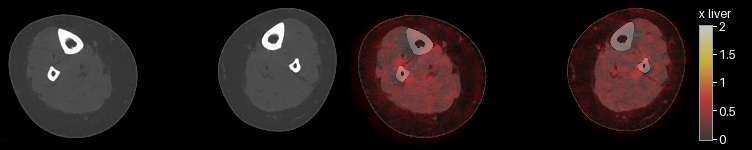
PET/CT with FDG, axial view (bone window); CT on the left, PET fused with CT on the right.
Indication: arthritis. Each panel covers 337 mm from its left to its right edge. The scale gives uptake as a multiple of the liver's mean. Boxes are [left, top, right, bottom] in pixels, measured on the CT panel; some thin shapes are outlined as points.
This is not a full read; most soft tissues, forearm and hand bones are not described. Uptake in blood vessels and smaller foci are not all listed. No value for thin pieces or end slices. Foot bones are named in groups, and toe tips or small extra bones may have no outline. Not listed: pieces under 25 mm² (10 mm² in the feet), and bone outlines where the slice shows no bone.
Lower legs.
| Structure | Location | Uptake |
|---|---|---|
| left fibula | [289, 58, 301, 72] | - |
| right fibula | [47, 66, 59, 82] | - |
| left tibia | [262, 21, 285, 51] | mean uptake 0.1 times the liver's |
| right tibia | [57, 27, 82, 56] | mean uptake 0.2 times the liver's |